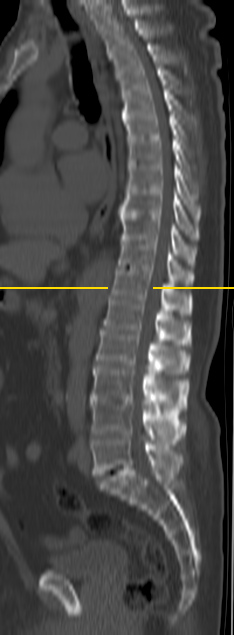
The yellow line on this side view shows where the following axial slice lies.
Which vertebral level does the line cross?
The line runs through the body of T12.
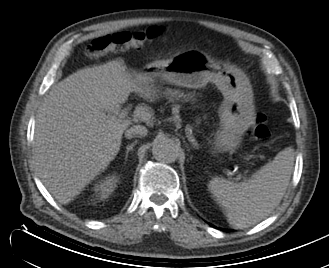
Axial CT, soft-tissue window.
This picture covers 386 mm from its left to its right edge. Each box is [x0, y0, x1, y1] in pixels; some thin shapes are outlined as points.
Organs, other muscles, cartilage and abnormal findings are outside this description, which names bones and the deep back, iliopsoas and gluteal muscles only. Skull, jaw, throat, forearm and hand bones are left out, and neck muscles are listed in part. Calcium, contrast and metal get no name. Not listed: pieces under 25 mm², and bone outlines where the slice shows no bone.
[{"structure": "T12 vertebra", "location": "[139, 163, 178, 217]"}, {"structure": "left 8th rib", "location": "[290, 100, 299, 127]"}, {"structure": "left 9th rib", "location": "[293, 156, 301, 184]"}, {"structure": "left 10th rib", "location": "[248, 216, 275, 234]"}, {"structure": "left 11th rib", "location": "[207, 228, 223, 237]"}, {"structure": "left 12th rib", "location": "[179, 195, 182, 202]"}, {"structure": "right 8th rib", "location": "[40, 77, 51, 94]"}, {"structure": "right 9th rib", "location": "[27, 118, 33, 141]"}, {"structure": "right 10th rib", "location": "[35, 178, 58, 209]"}, {"structure": "right 11th rib", "location": "[86, 222, 104, 228]"}, {"structure": "right 12th rib", "location": "[129, 191, 140, 211]"}, {"structure": "left deep back muscles", "location": "[164, 216, 208, 245]"}, {"structure": "right deep back muscles", "location": "[105, 213, 153, 240]"}]